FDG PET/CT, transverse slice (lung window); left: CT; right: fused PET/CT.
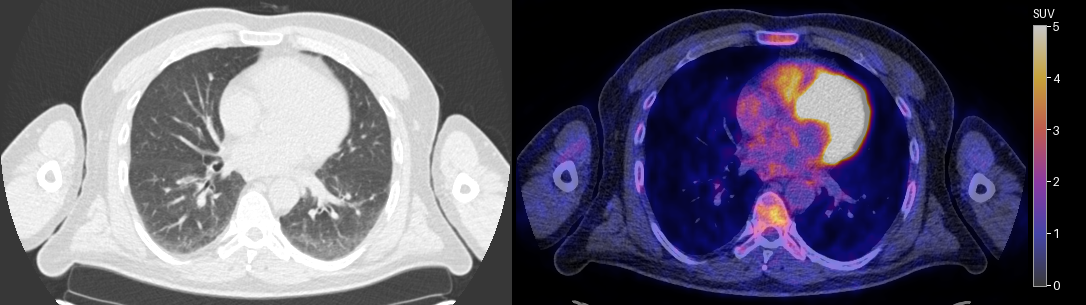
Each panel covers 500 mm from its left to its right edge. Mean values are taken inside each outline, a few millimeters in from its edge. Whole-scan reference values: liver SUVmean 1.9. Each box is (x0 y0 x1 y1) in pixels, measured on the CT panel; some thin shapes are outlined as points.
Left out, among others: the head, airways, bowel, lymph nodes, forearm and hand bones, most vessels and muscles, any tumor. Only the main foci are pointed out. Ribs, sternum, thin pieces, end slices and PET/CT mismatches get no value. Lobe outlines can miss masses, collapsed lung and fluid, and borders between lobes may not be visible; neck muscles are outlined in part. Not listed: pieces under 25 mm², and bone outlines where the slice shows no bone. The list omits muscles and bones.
Thoracic level.
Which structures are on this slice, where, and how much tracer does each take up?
[{"structure": "left lower lobe", "location": "(280 169 391 260)", "uptake": "SUVmean 0.8, below the liver"}, {"structure": "right lower lobe", "location": "(129 155 245 253)", "uptake": "SUVmean 0.7, well below the liver"}, {"structure": "right middle lobe", "location": "(129 46 260 165)", "uptake": "SUVmean 0.6, well below the liver"}, {"structure": "left upper lobe", "location": "outline 303,50 333,58 367,84 387,117 391,173 371,168 339,174 321,171 324,161 336,156 344,147 353,127 355,109 349,89 319,56 311,56", "uptake": "SUVmean 0.6, well below the liver"}, {"structure": "myocardium", "location": "outline 323,83 333,84 344,94 348,119 344,131 331,148 312,154 308,147 322,138 334,122 334,103 330,97 320,97 303,114 286,111 284,106 311,87", "uptake": "above SUV 5, the top of the scale"}, {"structure": "left atrium", "location": "(234 130 307 171)", "uptake": "SUVmean 1.7, similar to the liver"}, {"structure": "right atrium", "location": "(220 87 260 136)", "uptake": "SUVmean 2.0, similar to the liver"}, {"structure": "left ventricle", "location": "(278 97 334 146)", "uptake": "above SUV 5, the top of the scale"}, {"structure": "right ventricle", "location": "(252 58 325 106)", "uptake": "SUVmean 4.1, well above the liver"}, {"structure": "aorta", "location": "(269 178 299 208) and (261 114 276 129)", "uptake": "SUVmean 1.4, below the liver"}]